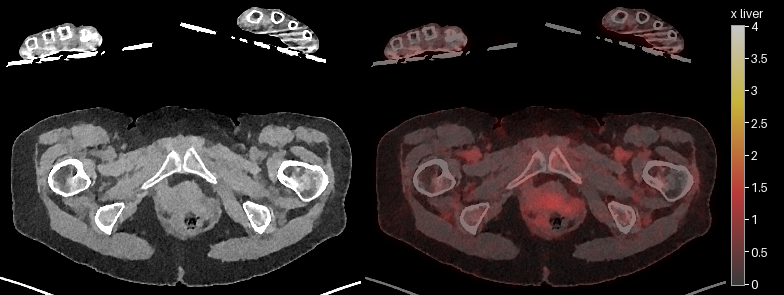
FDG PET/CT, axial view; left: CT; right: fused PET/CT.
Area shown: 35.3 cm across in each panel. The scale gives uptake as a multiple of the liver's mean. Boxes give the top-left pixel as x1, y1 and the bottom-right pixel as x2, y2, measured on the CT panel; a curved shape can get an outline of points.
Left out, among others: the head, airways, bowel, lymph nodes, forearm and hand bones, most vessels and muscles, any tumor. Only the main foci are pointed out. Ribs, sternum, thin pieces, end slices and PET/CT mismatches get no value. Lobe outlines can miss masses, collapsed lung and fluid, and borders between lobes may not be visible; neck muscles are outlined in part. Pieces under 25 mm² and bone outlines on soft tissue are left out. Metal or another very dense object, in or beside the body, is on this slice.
Pelvic level.
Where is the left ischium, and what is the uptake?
At x1=243 y1=201 x2=271 y2=234; mean uptake 0.4 times the liver's.
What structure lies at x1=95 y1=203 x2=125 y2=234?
Right ischium, mean uptake 0.4 times the liver's.
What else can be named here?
Left gluteus maximus: outline 314,205 319,205 321,212 313,226 276,251 233,260 217,260 212,255 215,245 264,238; mean uptake 0.2 times the liver's
Left iliopsoas: x1=268 y1=155 x2=282 y2=167
Right iliopsoas: x1=83 y1=161 x2=91 y2=169
Right pubic bone: outline 170,151 179,155 180,170 140,193 140,187 160,171; mean uptake 0.4 times the liver's
Left pubic bone: x1=183 y1=144 x2=217 y2=185; mean uptake 0.6 times the liver's
Right femur: x1=47 y1=157 x2=91 y2=196; mean uptake 0.3 times the liver's
Right gluteus maximus: outline 46,201 53,202 95,232 141,239 148,245 150,254 142,258 119,257 58,232 46,215; mean uptake 0.2 times the liver's
Left femur: x1=278 y1=160 x2=328 y2=200; mean uptake 0.2 times the liver's